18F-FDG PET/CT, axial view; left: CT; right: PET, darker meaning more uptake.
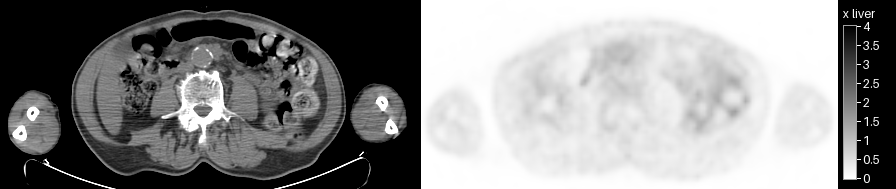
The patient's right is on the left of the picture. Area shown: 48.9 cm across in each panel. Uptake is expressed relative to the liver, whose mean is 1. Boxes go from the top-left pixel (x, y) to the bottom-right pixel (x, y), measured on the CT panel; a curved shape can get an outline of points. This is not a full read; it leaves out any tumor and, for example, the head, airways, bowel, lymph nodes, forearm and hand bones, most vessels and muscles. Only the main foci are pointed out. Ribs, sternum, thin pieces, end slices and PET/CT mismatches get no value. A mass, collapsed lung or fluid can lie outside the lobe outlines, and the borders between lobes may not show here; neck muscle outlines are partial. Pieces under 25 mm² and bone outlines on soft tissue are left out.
The slice passes through the abdomen.
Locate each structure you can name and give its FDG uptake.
[{"structure": "liver", "location": "(96, 55) to (122, 130)"}, {"structure": "aorta", "location": "(191, 46) to (212, 66)", "uptake": "mean uptake 1.0 times the liver's"}, {"structure": "left deep back muscles", "location": "(209, 125) to (260, 165)", "uptake": "mean uptake 0.3 times the liver's"}, {"structure": "right deep back muscles", "location": "(148, 128) to (198, 166)", "uptake": "mean uptake 0.3 times the liver's"}, {"structure": "left psoas", "location": "(231, 77) to (256, 118)", "uptake": "mean uptake 0.3 times the liver's"}, {"structure": "right psoas", "location": "(152, 79) to (176, 115)", "uptake": "mean uptake 0.3 times the liver's"}, {"structure": "vertebrae (parts of two levels)", "location": "outline (199, 73) (207, 73) (219, 79) (222, 103) (228, 111) (235, 114) (227, 120) (220, 117) (208, 122) (201, 141) (201, 125) (192, 116) (187, 121) (186, 129) (176, 115) (162, 118) (181, 107) (184, 86) and (188, 120) to (197, 130)", "uptake": "mean uptake 0.7 times the liver's"}]